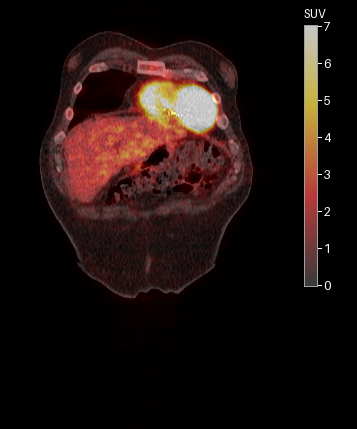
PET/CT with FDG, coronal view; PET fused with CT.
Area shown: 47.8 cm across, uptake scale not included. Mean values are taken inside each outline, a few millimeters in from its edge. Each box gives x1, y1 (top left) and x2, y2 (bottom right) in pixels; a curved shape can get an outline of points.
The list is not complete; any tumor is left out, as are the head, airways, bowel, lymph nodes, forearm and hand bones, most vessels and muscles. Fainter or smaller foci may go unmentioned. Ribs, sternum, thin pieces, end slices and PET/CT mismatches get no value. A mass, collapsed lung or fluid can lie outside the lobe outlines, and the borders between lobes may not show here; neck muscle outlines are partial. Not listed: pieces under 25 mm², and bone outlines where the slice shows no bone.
The plane lies in the front part of the trunk.
The liver is at x1=65 y1=116 x2=186 y2=201, mean SUV 2.5. Middle lobe of the right lung, x1=69 y1=71 x2=133 y2=126, mean SUV 0.3, well below the liver. Upper lobe of the right lung at x1=93 y1=73 x2=97 y2=74. Stomach with its contents, x1=137 y1=142 x2=174 y2=169, mean SUV 0.8, well below the liver. Heart muscle x1=192 y1=96 x2=214 y2=125: above the display maximum of SUV 7. Right ventricle x1=140 y1=82 x2=198 y2=126: above the display maximum of SUV 7. Sternum at x1=137 y1=60 x2=165 y2=76. The right ribs are at x1=90 y1=64 x2=104 y2=72 and x1=74 y1=84 x2=81 y2=93 and x1=65 y1=109 x2=73 y2=119 and x1=55 y1=131 x2=64 y2=138. Left ribs: x1=197 y1=73 x2=206 y2=80 and x1=212 y1=94 x2=219 y2=102 and x1=215 y1=114 x2=227 y2=128.